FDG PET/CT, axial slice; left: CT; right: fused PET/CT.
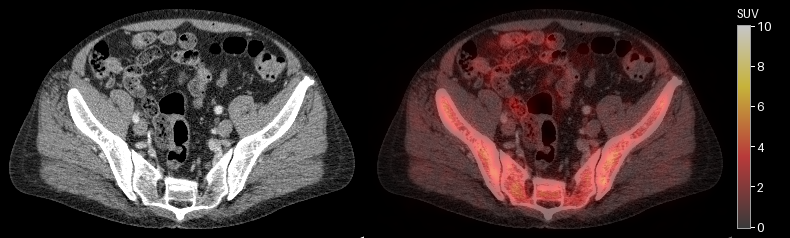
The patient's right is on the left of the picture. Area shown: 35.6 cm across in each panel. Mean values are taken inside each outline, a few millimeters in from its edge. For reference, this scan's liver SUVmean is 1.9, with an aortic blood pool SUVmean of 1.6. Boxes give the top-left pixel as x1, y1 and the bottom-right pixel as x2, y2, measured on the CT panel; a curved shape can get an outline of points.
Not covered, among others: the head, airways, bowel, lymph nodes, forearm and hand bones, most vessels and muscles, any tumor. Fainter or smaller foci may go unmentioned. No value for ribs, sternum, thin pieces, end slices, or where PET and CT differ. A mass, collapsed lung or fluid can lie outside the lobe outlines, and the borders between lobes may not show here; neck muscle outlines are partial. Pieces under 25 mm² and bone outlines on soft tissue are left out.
The slice passes through the pelvis.
| Structure | Location | Uptake |
|---|---|---|
| left iliac artery | x1=215 y1=105 x2=222 y2=114 | - |
| right iliac artery | x1=132 y1=111 x2=139 y2=121 | - |
| left iliac vein | x1=217 y1=119 x2=233 y2=135 | - |
| right iliac vein | x1=134 y1=119 x2=146 y2=134 | - |
| right deep back muscles | x1=150 y1=207 x2=171 y2=217 | - |
| left gluteus maximus | outline 311,161 322,168 316,180 263,198 243,211 224,214 224,210 250,188 | SUVmean 0.8 |
| right gluteus maximus | x1=40 y1=161 x2=134 y2=212 | SUVmean 0.8 |
| left gluteus medius | outline 315,104 320,104 325,115 323,144 319,151 252,178 255,167 267,155 306,126 | SUVmean 0.9 |
| right gluteus medius | outline 43,101 48,102 52,118 64,133 108,164 108,174 66,158 50,157 41,151 38,122 | SUVmean 0.9 |
| left gluteus minimus | outline 307,91 313,93 314,103 303,126 282,143 269,147 291,126 | SUVmean 1.0 |
| right gluteus minimus | outline 53,91 59,91 69,117 96,146 90,146 73,135 57,120 53,114 | SUVmean 1.0 |
| left iliopsoas | x1=229 y1=81 x2=296 y2=135 | SUVmean 1.0 |
| right iliopsoas | x1=70 y1=78 x2=131 y2=134 | SUVmean 0.9 |
| left ilium | outline 304,76 313,79 313,83 306,88 296,117 257,155 240,191 229,200 227,168 238,142 265,127 291,100 | SUVmean 3.4 |
| right ilium | outline 72,88 79,91 92,115 125,142 133,165 133,200 118,184 103,148 73,120 67,101 67,93 | SUVmean 3.5 |
| sacrum | x1=132 y1=153 x2=229 y2=220 | SUVmean 3.5 |